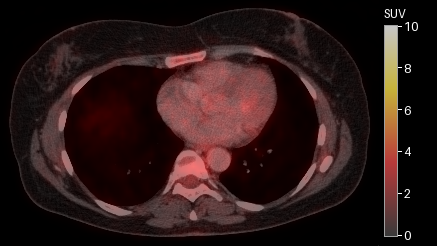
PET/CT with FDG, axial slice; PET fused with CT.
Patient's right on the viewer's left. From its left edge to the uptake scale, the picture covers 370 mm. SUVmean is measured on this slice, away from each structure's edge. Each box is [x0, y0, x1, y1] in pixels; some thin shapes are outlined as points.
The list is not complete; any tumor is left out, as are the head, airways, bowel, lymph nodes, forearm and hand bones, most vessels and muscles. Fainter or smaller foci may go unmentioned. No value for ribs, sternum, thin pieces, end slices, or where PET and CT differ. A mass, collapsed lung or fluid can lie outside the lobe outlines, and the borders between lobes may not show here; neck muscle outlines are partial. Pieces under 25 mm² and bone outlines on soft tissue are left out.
The slice passes through the chest.
[{"structure": "left lower lobe", "location": "[220, 130, 316, 203]", "uptake": "SUVmean 0.5"}, {"structure": "right lower lobe", "location": "[64, 91, 182, 204]", "uptake": "SUVmean 0.6"}, {"structure": "right middle lobe", "location": "[78, 67, 172, 110]", "uptake": "SUVmean 0.6"}, {"structure": "left upper lobe", "location": "[263, 59, 317, 136]", "uptake": "SUVmean 0.4"}, {"structure": "myocardium", "location": "outline 249,67 263,67 274,74 279,85 279,101 273,116 259,132 241,138 240,133 251,127 266,109 269,101 267,82 260,75 252,75 231,96 211,100 210,96", "uptake": "SUVmean 1.6"}, {"structure": "left atrium", "location": "[189, 113, 239, 141]", "uptake": "SUVmean 1.7"}, {"structure": "right atrium", "location": "[157, 82, 200, 132]", "uptake": "SUVmean 1.6"}, {"structure": "left ventricle", "location": "[209, 76, 268, 132]", "uptake": "SUVmean 2.1"}, {"structure": "right ventricle", "location": "[178, 59, 248, 101]", "uptake": "SUVmean 1.7"}, {"structure": "aorta", "location": "[207, 147, 229, 172]", "uptake": "SUVmean 1.9"}, {"structure": "left deep back muscles", "location": "[198, 198, 232, 218]", "uptake": "SUVmean 0.9"}, {"structure": "right deep back muscles", "location": "[150, 198, 188, 220]", "uptake": "SUVmean 0.6"}, {"structure": "left scapula", "location": "[320, 156, 331, 171]"}, {"structure": "sternum", "location": "[167, 51, 205, 66]"}, {"structure": "vertebrae (parts of three levels)", "location": "[178, 151, 194, 156] and [173, 157, 206, 178] and [173, 185, 222, 201] and [190, 211, 196, 220]"}, {"structure": "right ribs", "location": "[72, 76, 91, 93] and [60, 111, 65, 130] and [63, 151, 72, 173] and [166, 174, 174, 189] and [96, 201, 131, 215]"}, {"structure": "left ribs", "location": "[253, 48, 271, 56] and [301, 77, 316, 98] and [318, 125, 323, 144] and [292, 164, 314, 195] and [237, 202, 262, 209]"}]